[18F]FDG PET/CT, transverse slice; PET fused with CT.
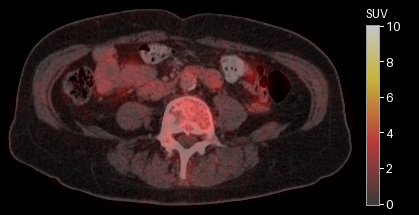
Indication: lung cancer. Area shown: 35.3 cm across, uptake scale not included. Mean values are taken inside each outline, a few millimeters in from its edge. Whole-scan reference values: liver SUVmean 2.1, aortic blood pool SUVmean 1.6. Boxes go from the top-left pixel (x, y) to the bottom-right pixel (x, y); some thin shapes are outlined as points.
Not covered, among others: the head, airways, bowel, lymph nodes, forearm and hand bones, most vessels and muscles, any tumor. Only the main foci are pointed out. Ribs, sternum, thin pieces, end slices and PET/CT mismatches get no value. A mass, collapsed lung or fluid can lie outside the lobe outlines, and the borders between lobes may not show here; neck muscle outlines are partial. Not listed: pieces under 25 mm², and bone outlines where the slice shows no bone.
Abdominal level.
| Structure | Location | Uptake |
|---|---|---|
| aorta | (181, 78) to (196, 90) | - |
| inferior vena cava | (152, 87) to (172, 98) | - |
| left deep back muscles | (190, 145) to (256, 186) | SUVmean 0.8 |
| right deep back muscles | (109, 145) to (179, 186) | SUVmean 0.7 |
| left psoas | (215, 95) to (243, 129) | SUVmean 0.8 |
| right psoas | (117, 102) to (151, 127) | SUVmean 0.8 |
| vertebra | (157, 96) to (220, 178) | SUVmean 2.8 |